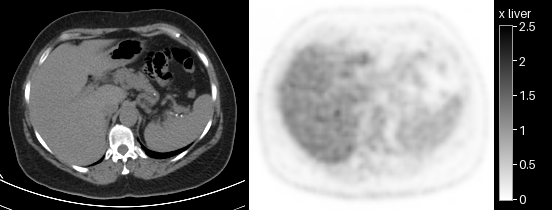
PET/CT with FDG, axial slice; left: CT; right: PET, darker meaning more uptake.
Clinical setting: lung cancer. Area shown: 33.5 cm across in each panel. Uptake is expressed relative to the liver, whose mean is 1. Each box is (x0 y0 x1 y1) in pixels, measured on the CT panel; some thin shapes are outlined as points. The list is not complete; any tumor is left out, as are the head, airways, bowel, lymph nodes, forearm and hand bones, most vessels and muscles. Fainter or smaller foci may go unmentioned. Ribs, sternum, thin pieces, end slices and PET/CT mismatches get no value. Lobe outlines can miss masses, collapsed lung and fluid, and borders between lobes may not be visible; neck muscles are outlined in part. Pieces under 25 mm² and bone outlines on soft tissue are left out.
Lower chest and upper abdomen.
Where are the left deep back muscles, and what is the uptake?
At (128 160 161 176); mean uptake 0.3 times the liver's.
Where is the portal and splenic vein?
At (85 86 93 92).
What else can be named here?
Right adrenal gland: (106 116 109 129)
Aorta: (119 106 138 125); mean uptake 0.8 times the liver's
Inferior vena cava: (102 102 117 115)
Right ribs: (40 50 47 63) and (26 82 29 100) and (35 132 50 151) and (105 150 111 158) and (73 165 87 172)
Spleen: (144 94 211 151); mean uptake 0.7 times the liver's
Left ribs: (198 51 207 65) and (212 84 215 100) and (200 121 211 138) and (135 147 146 157) and (172 151 186 161)
Vertebrae (parts of two levels): (109 125 136 161) and (122 168 127 173); mean uptake 0.7 times the liver's
Right deep back muscles: (91 162 121 182); mean uptake 0.4 times the liver's
Left lower lobe: outline 142,146 148,150 159,152 160,154 180,150 172,156 158,158 146,154
Pancreas: (114 67 158 105); mean uptake 0.6 times the liver's
Stomach: (103 38 144 68); mean uptake 0.4 times the liver's
Liver: (30 39 125 165); here 1.0 times the whole liver's mean